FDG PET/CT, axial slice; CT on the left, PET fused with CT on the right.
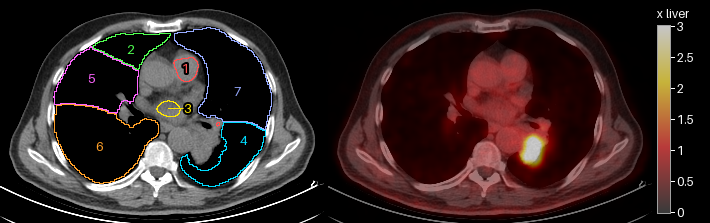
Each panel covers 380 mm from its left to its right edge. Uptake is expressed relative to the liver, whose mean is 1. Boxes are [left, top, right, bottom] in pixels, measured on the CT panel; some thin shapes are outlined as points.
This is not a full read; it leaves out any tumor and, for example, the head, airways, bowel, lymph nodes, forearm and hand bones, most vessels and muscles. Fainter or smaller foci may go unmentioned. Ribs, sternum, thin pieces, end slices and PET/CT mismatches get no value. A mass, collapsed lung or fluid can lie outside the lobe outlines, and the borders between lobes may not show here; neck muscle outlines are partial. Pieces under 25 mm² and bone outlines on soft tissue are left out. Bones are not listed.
Thoracic level.
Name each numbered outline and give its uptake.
1: pulmonary artery, mean uptake 0.8 times the liver's
2: right upper lobe, mean uptake 0.2 times the liver's
3: left atrium
4: left lower lobe, mean uptake 0.3 times the liver's
5: right middle lobe, mean uptake 0.3 times the liver's
6: right lower lobe, mean uptake 0.3 times the liver's
7: left upper lobe, mean uptake 0.2 times the liver's
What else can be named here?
Right ventricular outflow tract at its junction with the pulmonary artery: [174, 53, 192, 59]
Aorta: [144, 61, 174, 87] and [168, 128, 191, 153]; mean uptake 0.8 times the liver's
Left deep back muscles: [161, 185, 195, 202]; mean uptake 0.3 times the liver's
Right deep back muscles: [119, 183, 151, 201]; mean uptake 0.4 times the liver's
Focal uptake in the chest, left of the midline, next to the left lower lobe, at [191, 133, 218, 166]: peak over 3 x liver, where the scale ends.